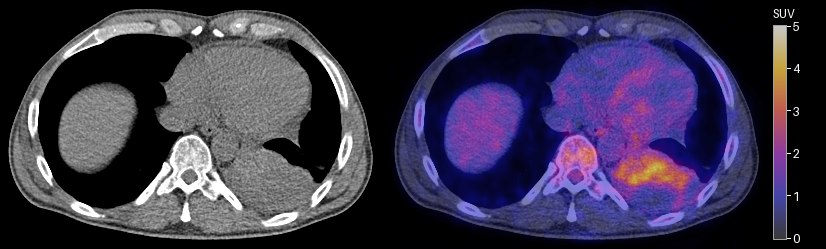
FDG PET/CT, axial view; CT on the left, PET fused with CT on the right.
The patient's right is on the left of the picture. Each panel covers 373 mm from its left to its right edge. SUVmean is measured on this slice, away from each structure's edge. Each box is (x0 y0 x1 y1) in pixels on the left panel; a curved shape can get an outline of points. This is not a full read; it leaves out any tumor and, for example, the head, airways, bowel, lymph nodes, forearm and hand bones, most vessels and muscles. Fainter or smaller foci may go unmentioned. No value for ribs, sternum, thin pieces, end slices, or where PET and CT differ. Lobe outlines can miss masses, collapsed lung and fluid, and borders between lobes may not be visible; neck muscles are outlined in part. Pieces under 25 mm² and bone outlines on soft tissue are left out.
Level of the lung bases and upper abdomen.
Liver (60 88 133 169): mean SUV 1.7. Lower lobe of the left lung, (305 64 339 139), mean SUV 0.4. Lower lobe of the right lung, (38 51 179 207), mean SUV 0.5. Middle lobe of the right lung, (85 34 190 83), mean SUV 0.3. Upper lobe of the left lung, (265 120 339 169) and (289 42 319 69) and (310 168 325 181), mean SUV 0.6. Heart muscle, outline 269,60 290,60 307,73 310,80 307,103 279,132 267,136 245,135 226,121 220,107 220,94 243,74, mean SUV 1.8. Right atrium, (171 68 213 116), mean SUV 1.3. Left ventricle (229 67 302 126): mean SUV 1.4. Right ventricle (189 47 287 95): mean SUV 1.1. Aorta (211 133 238 161): mean SUV 1.4. IVC, (159 107 193 130), mean SUV 1.1. Left paraspinal muscles (191 194 242 227): mean SUV 0.7. Right paraspinal muscles (134 193 179 223): mean SUV 0.6. Vertebrae (parts of two levels) (157 136 218 198) and (182 202 188 221): mean SUV 2.2. Right ribs at outline 95,30 102,43 78,50 67,58 63,56 66,51 79,44 and (29 102 37 136) and (37 157 51 186) and outline 166,163 169,165 169,170 150,195 141,203 137,203 137,199 159,175 and (72 202 104 216). Left ribs: outline 320,57 328,60 338,71 344,85 347,107 340,103 334,82 and (339 136 351 169) and (211 171 239 207) and (311 182 330 206) and (262 213 295 226).
A focus of increased uptake lies in the lower chest or upper abdomen, left of the midline, at (263 164 274 171); SUV up to 4.4 here.